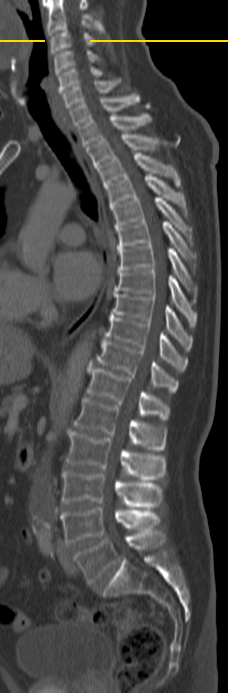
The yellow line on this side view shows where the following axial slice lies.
The line crosses the C3 vertebral body.
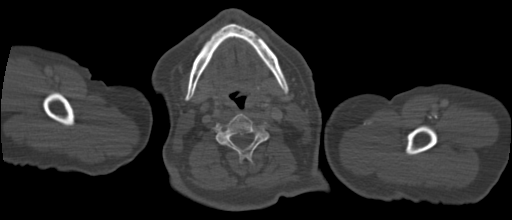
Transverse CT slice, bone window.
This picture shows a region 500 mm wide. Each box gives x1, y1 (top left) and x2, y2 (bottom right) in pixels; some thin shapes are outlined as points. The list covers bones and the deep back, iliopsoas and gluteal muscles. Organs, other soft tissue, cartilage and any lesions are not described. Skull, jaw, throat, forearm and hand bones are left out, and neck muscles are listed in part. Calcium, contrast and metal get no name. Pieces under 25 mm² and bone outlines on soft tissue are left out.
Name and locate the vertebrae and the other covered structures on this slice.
[{"structure": "C3 vertebra", "location": "x1=214 y1=114 x2=268 y2=162"}, {"structure": "left humerus", "location": "x1=405 y1=126 x2=437 y2=155"}, {"structure": "right humerus", "location": "x1=43 y1=92 x2=74 y2=127"}]